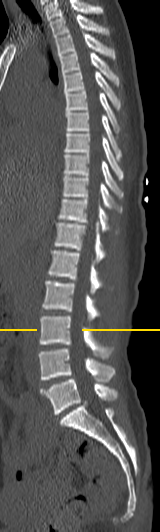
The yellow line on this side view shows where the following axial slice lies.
The slice is at L3.
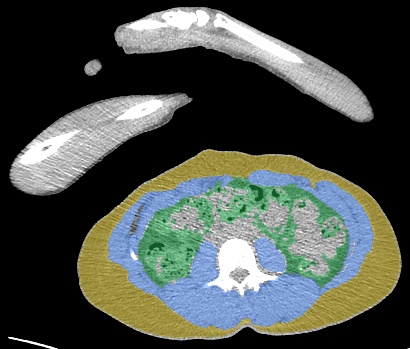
Axial CT, soft-tissue window, with three tissues tinted.
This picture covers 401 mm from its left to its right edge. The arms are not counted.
Cross-sectional areas at the third lumbar vertebra:
Yellow: subcutaneous fat, 145 cm²
Blue: skeletal muscle, 138 cm²
Green: visceral fat, 79 cm²